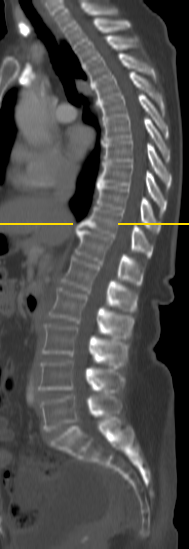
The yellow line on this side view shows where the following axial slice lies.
The line runs through the body of T11.
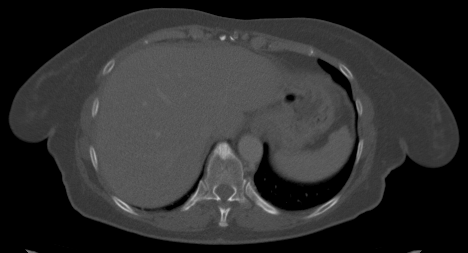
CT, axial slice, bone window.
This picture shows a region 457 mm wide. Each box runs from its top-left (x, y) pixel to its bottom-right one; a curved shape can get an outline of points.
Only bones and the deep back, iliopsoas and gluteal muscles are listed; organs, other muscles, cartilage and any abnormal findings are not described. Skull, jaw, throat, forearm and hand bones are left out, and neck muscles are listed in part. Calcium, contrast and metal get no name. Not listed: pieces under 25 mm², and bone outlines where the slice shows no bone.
| Structure | Location |
|---|---|
| part of T10 | (219, 207) to (230, 226) |
| T11 vertebra | (203, 144) to (250, 206) |
| left 7th rib | (340, 65) to (353, 78) |
| left 8th rib | (356, 99) to (361, 115) |
| left 9th rib | (356, 141) to (362, 164) |
| left 10th rib | (303, 198) to (338, 218) |
| left 11th rib | (245, 182) to (278, 214) |
| right 7th rib | (103, 61) to (113, 73) |
| right 8th rib | (92, 99) to (98, 116) |
| right 9th rib | (89, 147) to (96, 170) |
| right 10th rib | (112, 198) to (138, 215) |
| right 11th rib | (181, 182) to (204, 210) |
| left deep back muscles | (229, 208) to (281, 229) |
| right deep back muscles | (166, 205) to (218, 227) |